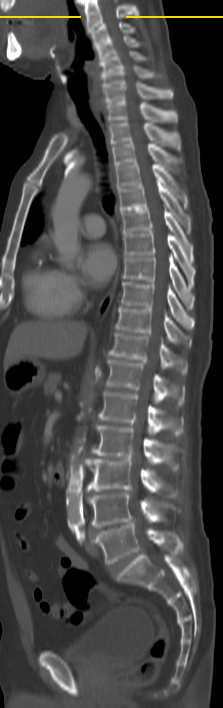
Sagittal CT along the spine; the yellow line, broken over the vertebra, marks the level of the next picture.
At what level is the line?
Level: C2.
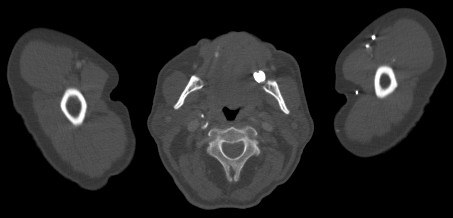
Axial CT, bone window.
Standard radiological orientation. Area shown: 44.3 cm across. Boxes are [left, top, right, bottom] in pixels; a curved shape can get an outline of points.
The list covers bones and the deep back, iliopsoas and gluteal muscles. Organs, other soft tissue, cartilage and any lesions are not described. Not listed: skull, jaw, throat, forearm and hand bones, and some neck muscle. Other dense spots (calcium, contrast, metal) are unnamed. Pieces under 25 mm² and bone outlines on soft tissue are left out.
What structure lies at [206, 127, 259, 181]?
C2 vertebra.
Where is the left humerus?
At [374, 63, 397, 99].
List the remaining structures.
Right humerus: [60, 86, 86, 127]